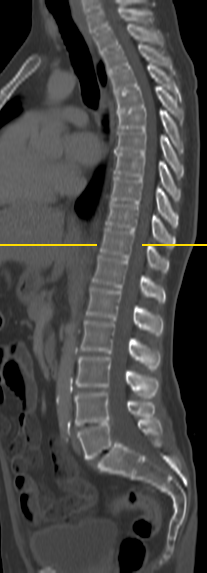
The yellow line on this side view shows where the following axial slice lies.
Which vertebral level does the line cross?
The slice is at T11.
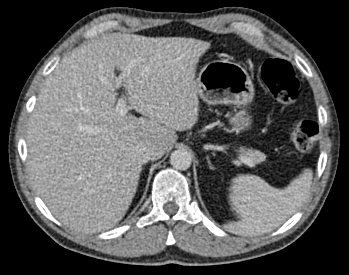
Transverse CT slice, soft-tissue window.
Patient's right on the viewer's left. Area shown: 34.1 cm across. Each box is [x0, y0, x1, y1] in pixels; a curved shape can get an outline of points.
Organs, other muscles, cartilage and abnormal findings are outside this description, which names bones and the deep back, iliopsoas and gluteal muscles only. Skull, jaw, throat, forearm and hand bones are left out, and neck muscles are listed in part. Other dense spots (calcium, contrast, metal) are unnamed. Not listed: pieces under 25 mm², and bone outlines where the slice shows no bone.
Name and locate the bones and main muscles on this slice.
[{"structure": "part of T10", "location": "[167, 232, 174, 244]"}, {"structure": "T11", "location": "[138, 170, 198, 226]"}, {"structure": "left rib 7", "location": "[296, 58, 311, 75]"}, {"structure": "left rib 8", "location": "[319, 107, 326, 124]"}, {"structure": "left rib 9", "location": "[318, 153, 326, 175]"}, {"structure": "left rib 10", "location": "[272, 215, 300, 235]"}, {"structure": "left rib 11", "location": "[191, 202, 223, 235]"}, {"structure": "right rib 7", "location": "[44, 58, 57, 74]"}, {"structure": "right rib 8", "location": "[27, 96, 34, 110]"}, {"structure": "right rib 9", "location": "[19, 141, 26, 160]"}, {"structure": "right rib 10", "location": "[36, 199, 60, 224]"}, {"structure": "right rib 11", "location": "[101, 225, 129, 237]"}, {"structure": "left paraspinal muscles", "location": "[176, 224, 235, 254]"}, {"structure": "right paraspinal muscles", "location": "[109, 225, 164, 251]"}]